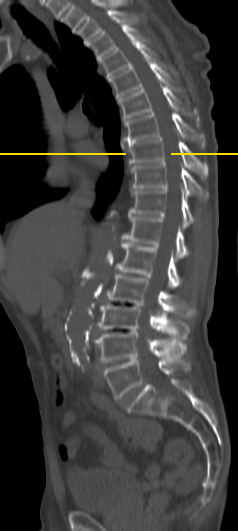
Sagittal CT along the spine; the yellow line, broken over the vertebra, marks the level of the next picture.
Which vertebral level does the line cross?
The slice is at T9.
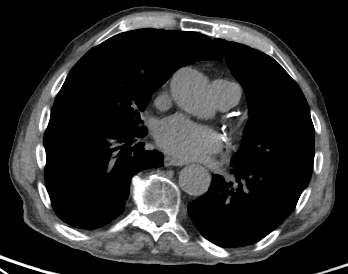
CT, axial slice, soft-tissue window.
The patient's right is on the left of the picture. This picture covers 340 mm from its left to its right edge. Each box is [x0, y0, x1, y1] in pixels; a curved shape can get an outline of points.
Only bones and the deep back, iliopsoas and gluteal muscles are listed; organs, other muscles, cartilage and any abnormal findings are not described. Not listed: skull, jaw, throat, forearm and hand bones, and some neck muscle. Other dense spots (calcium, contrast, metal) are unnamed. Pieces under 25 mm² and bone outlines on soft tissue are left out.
T9 vertebra: [134, 175, 187, 241]. Sternum at [180, 18, 217, 35]. Left deep back muscles at [160, 235, 198, 255]. Right deep back muscles at [105, 231, 150, 250]. Right ribs at [95, 26, 122, 45] and [51, 74, 65, 96] and [39, 109, 48, 131] and [37, 146, 45, 169] and [39, 184, 50, 208] and [110, 210, 138, 231] and [57, 226, 88, 239]. The left ribs are at [272, 51, 296, 79] and [311, 113, 320, 133] and [313, 154, 322, 173] and [296, 191, 309, 212] and [254, 231, 277, 250] and [198, 237, 226, 256].